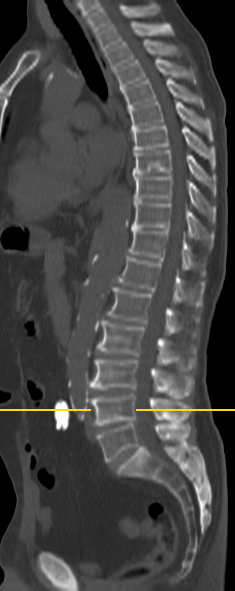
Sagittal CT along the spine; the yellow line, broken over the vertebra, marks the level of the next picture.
Level: L4.
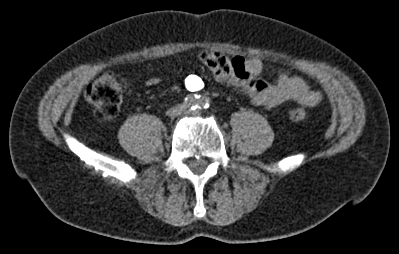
Transverse CT slice, soft-tissue window.
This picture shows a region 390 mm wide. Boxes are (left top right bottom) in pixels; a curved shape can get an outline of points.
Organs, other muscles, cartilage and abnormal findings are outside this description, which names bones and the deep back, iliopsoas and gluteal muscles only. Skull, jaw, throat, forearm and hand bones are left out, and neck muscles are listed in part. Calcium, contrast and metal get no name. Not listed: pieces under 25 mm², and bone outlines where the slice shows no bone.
[{"structure": "L4 vertebra", "location": "(166 119 227 216)"}, {"structure": "left ilium", "location": "(268 154 304 171)"}, {"structure": "right ilium", "location": "outline 63,134 108,159 130,166 135,171 135,178 125,184 115,176 105,175 101,168 88,164 72,151"}, {"structure": "left deep back muscles", "location": "(206 171 267 222)"}, {"structure": "right deep back muscles", "location": "(137 174 193 222)"}, {"structure": "right gluteus medius", "location": "(83 166 118 187)"}, {"structure": "left psoas", "location": "(231 111 270 153)"}, {"structure": "right psoas", "location": "(120 114 164 158)"}]